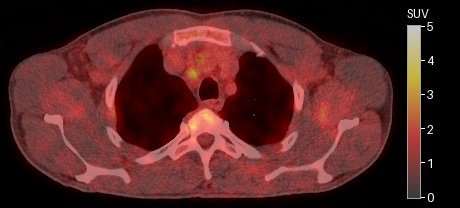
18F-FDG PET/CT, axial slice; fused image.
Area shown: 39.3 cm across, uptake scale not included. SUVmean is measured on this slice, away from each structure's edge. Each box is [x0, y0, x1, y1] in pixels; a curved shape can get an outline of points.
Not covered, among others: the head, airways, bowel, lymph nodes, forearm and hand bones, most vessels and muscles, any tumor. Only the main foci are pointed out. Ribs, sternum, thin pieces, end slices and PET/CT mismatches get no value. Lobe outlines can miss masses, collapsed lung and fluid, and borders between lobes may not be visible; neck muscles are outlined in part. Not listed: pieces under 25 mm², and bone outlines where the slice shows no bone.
Thoracic level.
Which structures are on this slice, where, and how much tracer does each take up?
On this slice:
- Left upper lobe: [219, 54, 292, 144]; SUVmean 0.6
- Right upper lobe: [116, 48, 197, 148]; SUVmean 0.6
- Left deep back muscles: [212, 152, 243, 178]; SUVmean 0.9
- Right deep back muscles: [166, 154, 200, 182]; SUVmean 1.0
- Left scapula: outline 353,118 358,119 357,124 342,132 323,163 324,171 331,176 329,180 319,182 313,169 288,170 271,179 266,178 281,166 299,167 321,158 332,146 340,121
- Right scapula: outline 47,114 61,117 65,138 83,159 100,168 122,168 129,177 128,181 111,174 99,174 87,182 79,180 77,176 86,167 65,143 59,127 45,120
- Sternum: [173, 26, 231, 45]
- Vertebrae (parts of two levels): [188, 110, 221, 130] and outline 214,130 218,130 219,135 226,144 233,145 239,151 238,158 219,147 214,149 213,144 216,141 216,136 210,132 and [170, 131, 201, 158] and [200, 148, 213, 178]
- Right ribs: [105, 79, 115, 107] and outline 183,124 186,125 188,134 167,154 154,161 138,161 170,142 180,132 and [107, 128, 121, 145]
- Left ribs: [253, 45, 263, 56] and [293, 83, 302, 110] and outline 225,122 229,131 236,138 256,150 257,157 243,153 222,133 221,129 and [283, 132, 295, 150]
A focus of increased uptake lies in the chest, near the midline, at [188, 70, 196, 77]; peak SUV 3.4 in this picture.